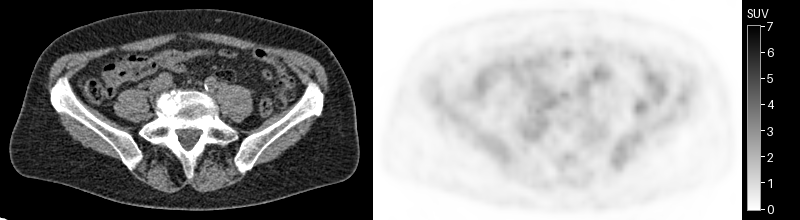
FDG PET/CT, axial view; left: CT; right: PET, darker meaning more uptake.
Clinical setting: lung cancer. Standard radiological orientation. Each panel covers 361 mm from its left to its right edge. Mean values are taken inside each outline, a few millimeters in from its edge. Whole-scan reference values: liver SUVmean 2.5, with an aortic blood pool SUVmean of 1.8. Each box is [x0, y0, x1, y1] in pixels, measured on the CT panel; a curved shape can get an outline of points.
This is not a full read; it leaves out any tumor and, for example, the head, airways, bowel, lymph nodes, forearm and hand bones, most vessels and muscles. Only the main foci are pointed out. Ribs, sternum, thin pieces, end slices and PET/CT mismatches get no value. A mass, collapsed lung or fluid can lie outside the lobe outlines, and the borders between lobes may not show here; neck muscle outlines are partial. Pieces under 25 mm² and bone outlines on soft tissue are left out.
Level of the iliac crests.
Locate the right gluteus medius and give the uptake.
Outline 61,114 95,132 112,146 115,156 104,155 73,138 59,124; mean SUV 0.8.
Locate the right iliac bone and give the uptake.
Outline 62,77 68,80 75,99 90,114 131,135 141,152 141,159 134,168 130,170 122,162 119,152 92,128 66,111 56,110 52,104 52,88; mean SUV 1.5.
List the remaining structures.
Vertebra: [158, 91, 212, 111]; mean SUV 2.1
Left iliacus muscle: [255, 111, 286, 130]
Left iliac artery: [204, 77, 218, 90]
Right iliacus muscle: [92, 109, 114, 124]
Left iliac vein: [206, 89, 214, 96]
Left paraspinal muscles: [195, 156, 232, 190]; mean SUV 0.9
Sacrum: [139, 112, 237, 161]; mean SUV 1.6
Left gluteus medius: outline 306,119 311,119 311,128 297,144 271,161 259,161 262,152 273,142; mean SUV 0.6
Right iliac artery: [161, 72, 169, 82]
Right paraspinal muscles: [141, 152, 181, 190]; mean SUV 0.8
Right iliac vein: [150, 80, 165, 93]
Left iliac bone: outline 310,82 315,83 323,95 320,113 310,114 279,134 242,175 235,164 242,142 285,117 303,98; mean SUV 1.6
Left psoas muscle: [216, 85, 251, 119]; mean SUV 0.9
Right psoas muscle: [115, 88, 148, 118]; mean SUV 0.9